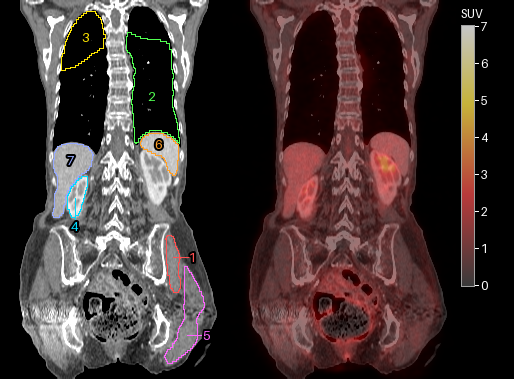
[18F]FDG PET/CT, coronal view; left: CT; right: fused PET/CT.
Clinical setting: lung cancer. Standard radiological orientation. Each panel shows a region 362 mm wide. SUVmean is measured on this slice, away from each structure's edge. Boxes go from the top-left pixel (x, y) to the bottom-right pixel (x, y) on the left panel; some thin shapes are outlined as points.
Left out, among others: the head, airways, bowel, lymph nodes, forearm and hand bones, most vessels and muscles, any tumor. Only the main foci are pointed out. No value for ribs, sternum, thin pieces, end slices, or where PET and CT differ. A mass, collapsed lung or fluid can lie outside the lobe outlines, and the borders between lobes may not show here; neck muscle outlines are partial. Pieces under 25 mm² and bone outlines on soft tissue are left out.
The plane lies in the back part of the trunk.
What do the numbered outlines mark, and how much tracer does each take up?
1: left gluteus medius, mean SUV 0.6
2: lower lobe of the left lung, mean SUV 0.4
3: upper lobe of the right lung, mean SUV 0.4
4: right kidney, mean SUV 2.2
5: left gluteus maximus, mean SUV 0.8
6: spleen, mean SUV 1.6
7: liver, mean SUV 1.7
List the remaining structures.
Left kidney: (139, 150) to (169, 204); mean SUV 2.5
Lower lobe of the right lung: (53, 47) to (107, 153); mean SUV 0.4
Upper lobe of the left lung: (128, 8) to (169, 42); mean SUV 0.4
Left paraspinal muscles: (123, 186) to (140, 224)
Right paraspinal muscles: (88, 212) to (105, 226) and (92, 195) to (107, 209) and (95, 0) to (107, 3)
Right gluteus maximus: (29, 270) to (65, 365); mean SUV 0.7
Right gluteus medius: (43, 235) to (59, 292); mean SUV 0.7
Left iliac bone: (145, 223) to (168, 284); mean SUV 0.9
Left pelvic bone: (149, 304) to (169, 350); mean SUV 0.7
Right iliac bone: (50, 225) to (79, 284); mean SUV 0.9
Right pelvic bone: (62, 308) to (82, 352); mean SUV 0.6
Sacrum: (76, 238) to (105, 279) and (120, 242) to (147, 273) and (101, 255) to (122, 265); mean SUV 0.7
Left scapula: outline (169, 15) (174, 15) (175, 17) (177, 15) (185, 15) (181, 26) (181, 31) (183, 36) (183, 48) (186, 51) (188, 58) (188, 72) (183, 85) (184, 73) (181, 65) (181, 47) (183, 38) (178, 24) (175, 20) (171, 20) (169, 18) and (189, 0) to (204, 7); mean SUV 0.7
Right scapula: outline (48, 15) (55, 19) (57, 17) (63, 18) (53, 24) (50, 34) (50, 59) (46, 70) (43, 61) (43, 49) (47, 49) (49, 46) (50, 28) (47, 20) and (26, 0) to (42, 3); mean SUV 0.8
Vertebrae (parts of 16 levels): (109, 0) to (117, 3) and (95, 0) to (132, 14) and (106, 13) to (111, 29) and (118, 13) to (124, 29) and (106, 30) to (124, 42) and (106, 43) to (124, 57) and (108, 56) to (127, 70) and (108, 69) to (130, 83) and (108, 84) to (131, 98) and (106, 99) to (130, 115) and (106, 116) to (131, 130) and (106, 135) to (110, 143) and (125, 135) to (128, 145) and (100, 152) to (133, 179) and (102, 167) to (107, 179) and (126, 169) to (131, 179) and (106, 178) to (125, 194) and (102, 188) to (105, 192) and (126, 188) to (129, 196) and (108, 195) to (122, 213) and (104, 214) to (122, 230) and (126, 227) to (129, 232) and (99, 231) to (126, 243); mean SUV 1.0
Right ribs: (85, 4) to (96, 10) and (102, 15) to (105, 23) and (64, 21) to (70, 35) and (104, 26) to (107, 33) and (59, 45) to (63, 57) and (57, 64) to (60, 74) and (56, 83) to (59, 93) and (55, 98) to (58, 108) and (54, 111) to (56, 119) and (50, 129) to (53, 140) and (101, 139) to (103, 143) and (49, 152) to (52, 162) and (52, 176) to (55, 185)
Left ribs: (133, 0) to (145, 5) and (157, 11) to (166, 23) and (123, 13) to (128, 20) and (125, 26) to (126, 33) and (167, 32) to (173, 42) and (172, 49) to (176, 57) and (173, 64) to (176, 74) and (173, 81) to (177, 91) and (173, 99) to (176, 108) and (178, 122) to (181, 132) and (129, 143) to (132, 149) and (180, 152) to (183, 160) and (174, 178) to (178, 183)